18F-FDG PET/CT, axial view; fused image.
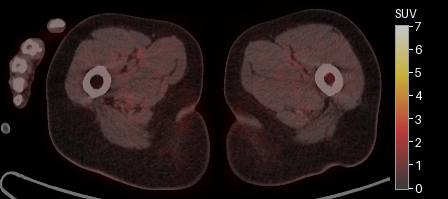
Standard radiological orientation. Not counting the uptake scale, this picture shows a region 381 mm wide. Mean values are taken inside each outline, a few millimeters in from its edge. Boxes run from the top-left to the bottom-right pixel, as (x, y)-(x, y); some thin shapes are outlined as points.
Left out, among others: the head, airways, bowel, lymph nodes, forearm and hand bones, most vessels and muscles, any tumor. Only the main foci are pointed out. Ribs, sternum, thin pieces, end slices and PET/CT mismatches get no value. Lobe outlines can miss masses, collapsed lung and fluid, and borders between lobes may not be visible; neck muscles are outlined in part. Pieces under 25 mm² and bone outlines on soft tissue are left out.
Upper thighs.
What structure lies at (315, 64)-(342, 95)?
Left femur, SUVmean 0.6.
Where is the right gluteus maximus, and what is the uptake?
At (97, 109)-(145, 145); SUVmean 0.5.
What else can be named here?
Left gluteus maximus: (303, 113)-(334, 140); SUVmean 0.4
Right femur: (83, 66)-(110, 97); SUVmean 0.4